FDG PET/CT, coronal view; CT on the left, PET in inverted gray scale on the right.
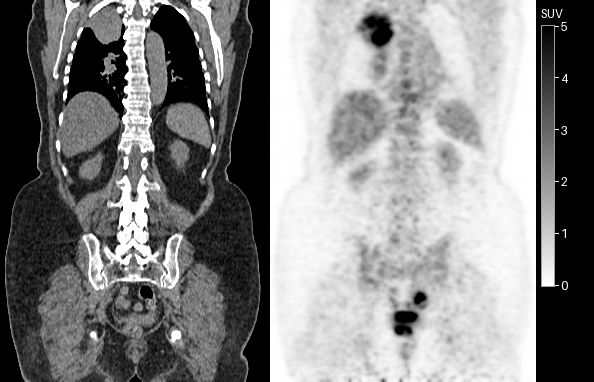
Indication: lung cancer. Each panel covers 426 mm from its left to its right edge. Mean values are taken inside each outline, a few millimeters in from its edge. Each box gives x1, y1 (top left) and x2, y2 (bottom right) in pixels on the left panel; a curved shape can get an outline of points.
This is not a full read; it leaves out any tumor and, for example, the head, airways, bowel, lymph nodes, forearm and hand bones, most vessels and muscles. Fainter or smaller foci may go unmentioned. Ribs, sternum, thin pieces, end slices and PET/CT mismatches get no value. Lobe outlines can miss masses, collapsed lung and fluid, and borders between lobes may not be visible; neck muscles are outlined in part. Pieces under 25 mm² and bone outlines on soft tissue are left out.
The plane lies in the back part of the trunk.
On this slice:
Left kidney: x1=171 y1=140 x2=187 y2=166
Right kidney: x1=79 y1=154 x2=102 y2=177
Liver: x1=61 y1=92 x2=118 y2=156; mean SUV 2.2
Lower lobe of the left lung: x1=164 y1=47 x2=206 y2=113; mean SUV 0.5, well below the liver
Lower lobe of the right lung: x1=66 y1=36 x2=126 y2=117; mean SUV 0.5, well below the liver
Upper lobe of the left lung: x1=150 y1=6 x2=198 y2=61; mean SUV 0.4, well below the liver
Upper lobe of the right lung: x1=82 y1=28 x2=93 y2=35 and x1=119 y1=26 x2=123 y2=40
Spleen: x1=166 y1=103 x2=210 y2=147; mean SUV 2.0, similar to the liver
Aorta: x1=146 y1=32 x2=167 y2=104; mean SUV 1.7, below the liver
Left paraspinal muscles: x1=148 y1=208 x2=169 y2=235
Right paraspinal muscles: x1=101 y1=227 x2=114 y2=235
Left gluteus maximus: x1=178 y1=264 x2=223 y2=377; mean SUV 0.7
Right gluteus maximus: x1=41 y1=264 x2=91 y2=379; mean SUV 0.7
Left gluteus medius: x1=178 y1=242 x2=194 y2=271; mean SUV 0.7
Right gluteus medius: x1=76 y1=240 x2=88 y2=271; mean SUV 0.8
Left iliac bone: x1=163 y1=234 x2=181 y2=287; mean SUV 1.8
Left ischium: x1=171 y1=330 x2=179 y2=342
Right iliac bone: x1=83 y1=234 x2=103 y2=289; mean SUV 1.9
Right ischium: x1=91 y1=331 x2=96 y2=336
Sacrum: x1=102 y1=247 x2=164 y2=285; mean SUV 1.7
Left scapula: outline 191,0 209,0 210,20 219,39 222,56 222,78 219,83 217,81 218,75 209,24 204,15 196,8 193,8; mean SUV 1.1
Right scapula: outline 65,0 78,2 78,5 70,11 67,15 66,21 64,22 61,48 56,64 57,76 56,78 54,78 53,69 59,51 59,43 62,35 65,15 67,12; mean SUV 1.0
Vertebrae (parts of 16 levels): x1=117 y1=0 x2=135 y2=6 and x1=139 y1=0 x2=156 y2=8 and x1=124 y1=7 x2=132 y2=14 and x1=142 y1=7 x2=149 y2=14 and x1=125 y1=21 x2=145 y2=35 and x1=123 y1=36 x2=143 y2=48 and x1=123 y1=49 x2=143 y2=63 and x1=125 y1=62 x2=145 y2=74 and x1=125 y1=75 x2=149 y2=89 and x1=123 y1=90 x2=150 y2=104 and x1=122 y1=101 x2=150 y2=121 and x1=123 y1=120 x2=149 y2=136 and x1=120 y1=139 x2=151 y2=153 and x1=124 y1=157 x2=127 y2=168 and x1=141 y1=157 x2=147 y2=169 and outline 124,174 126,174 126,179 130,185 130,190 128,191 128,203 127,195 125,194 124,189 116,186 115,183 119,182 and outline 141,174 145,176 147,182 150,184 157,184 159,188 144,188 141,193 139,205 137,201 139,196 137,185 141,179 and x1=117 y1=193 x2=148 y2=224 and x1=106 y1=200 x2=112 y2=205 and x1=119 y1=212 x2=124 y2=226 and x1=141 y1=213 x2=146 y2=226 and x1=122 y1=221 x2=142 y2=242 and outline 117,232 120,232 121,242 125,245 130,242 132,238 138,245 146,245 145,254 142,256 141,251 133,244 128,246 123,254 121,254 119,248 121,242 117,239 and x1=144 y1=232 x2=147 y2=241; mean SUV 2.1
Right ribs: x1=90 y1=0 x2=115 y2=16 and x1=117 y1=7 x2=122 y2=12 and x1=123 y1=19 x2=125 y2=23 and x1=78 y1=28 x2=82 y2=35 and x1=71 y1=41 x2=75 y2=50 and x1=68 y1=54 x2=72 y2=61 and x1=64 y1=66 x2=69 y2=74 and x1=64 y1=77 x2=68 y2=85 and x1=64 y1=92 x2=66 y2=100 and x1=59 y1=114 x2=61 y2=124 and x1=56 y1=140 x2=58 y2=151 and x1=62 y1=167 x2=65 y2=173
Left ribs: x1=157 y1=0 x2=169 y2=5 and x1=174 y1=7 x2=187 y2=20 and x1=152 y1=7 x2=157 y2=12 and x1=147 y1=19 x2=149 y2=25 and x1=193 y1=32 x2=197 y2=40 and x1=199 y1=49 x2=201 y2=57 and x1=202 y1=62 x2=204 y2=68 and x1=205 y1=73 x2=208 y2=80 and x1=205 y1=84 x2=208 y2=91 and x1=207 y1=99 x2=209 y2=109 and x1=210 y1=116 x2=212 y2=126 and x1=211 y1=144 x2=214 y2=153 and x1=149 y1=144 x2=152 y2=149 and x1=202 y1=169 x2=204 y2=177
An area of increased uptake lies in the chest, right of the midline, next to the lower lobe of the right lung and the upper lobe of the right lung, covering x1=89 y1=13 x2=123 y2=48; peak above the display maximum of SUV 5.
Further areas of uptake in the abdomen or pelvis: x1=124 y1=311 x2=146 y2=334 and x1=144 y1=292 x2=155 y2=302; brightest of these: peak above the display maximum of SUV 5.